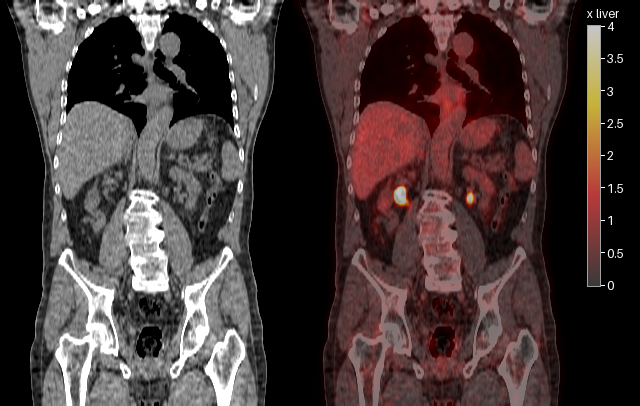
PET/CT with FDG, coronal view; CT on the left, PET fused with CT on the right.
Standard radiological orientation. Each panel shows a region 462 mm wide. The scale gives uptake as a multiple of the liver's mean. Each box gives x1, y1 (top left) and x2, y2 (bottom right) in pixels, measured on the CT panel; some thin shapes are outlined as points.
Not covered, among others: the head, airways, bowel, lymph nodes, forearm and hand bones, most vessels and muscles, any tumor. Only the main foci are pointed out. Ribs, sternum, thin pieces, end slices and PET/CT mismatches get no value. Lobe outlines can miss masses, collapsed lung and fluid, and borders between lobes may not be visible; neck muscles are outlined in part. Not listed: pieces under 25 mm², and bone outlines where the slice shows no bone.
The plane lies in the middle of the trunk.
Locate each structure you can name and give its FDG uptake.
Outlined structures:
- Left adrenal: x1=167 y1=153 x2=172 y2=158
- Right adrenal: x1=117 y1=153 x2=128 y2=165
- Left kidney: x1=170 y1=166 x2=201 y2=211
- Right kidney: x1=85 y1=181 x2=99 y2=211 and x1=116 y1=172 x2=121 y2=177
- Liver: x1=59 y1=103 x2=132 y2=199; here 1.0 times the whole liver's mean
- Lower lobe of the left lung: x1=170 y1=72 x2=232 y2=127; about 0.3 x liver
- Lower lobe of the right lung: outline 143,75 145,75 145,77 143,77 142,78 142,80 143,81 145,81 145,86 143,86 142,87 142,90 141,91 141,93 130,93 129,94 129,99 127,100 127,102 128,103 142,103 142,105 143,106 145,106 145,124 143,124 142,125 141,130 139,130 138,131 138,133 138,131 136,130 136,128 135,127 135,122 133,121 133,119 131,115 126,115 126,112 125,111 117,111 117,109 116,108 112,108 112,106 111,105 107,105 107,103 106,102 97,102 97,100 96,99 85,99 84,100 84,102 75,102 74,103 74,105 72,105 71,106 71,108 69,108 68,109 68,111 67,111 67,103 68,102 68,91 70,90 70,87 96,87 97,86 97,84 115,84 116,83 116,81 120,81 120,83 119,83 118,84 118,86 116,87 116,93 117,94 126,94 127,93 127,91 127,93 129,94 130,93 130,91 132,90 132,87 134,87 135,86 135,84 138,84 139,83 139,81 141,81 142,80 and x1=125 y1=78 x2=127 y2=83; about 0.4 x liver
- Upper lobe of the left lung: x1=163 y1=12 x2=228 y2=80; about 0.2 x liver
- Upper lobe of the right lung: x1=68 y1=16 x2=144 y2=90; about 0.2 x liver
- Pancreas: x1=188 y1=159 x2=211 y2=171
- Spleen: x1=222 y1=141 x2=239 y2=180; about 0.6 x liver
- Stomach with its contents: x1=166 y1=119 x2=202 y2=149; about 0.8 x liver
- Left atrium: x1=142 y1=87 x2=163 y2=102
- Aorta: x1=137 y1=106 x2=172 y2=177 and x1=160 y1=31 x2=180 y2=58; about 0.8 x liver
- IVC: x1=125 y1=131 x2=132 y2=152 and x1=127 y1=119 x2=132 y2=127
- Portal or splenic vein: x1=200 y1=153 x2=206 y2=158
- Pulmonary artery: x1=170 y1=66 x2=185 y2=80
- Left gluteus medius: x1=219 y1=262 x2=247 y2=327; about 0.3 x liver
- Right gluteus medius: x1=44 y1=265 x2=71 y2=343; about 0.3 x liver
- Left gluteus minimus: x1=205 y1=281 x2=222 y2=330; about 0.3 x liver
- Right gluteus minimus: x1=66 y1=281 x2=88 y2=333; about 0.4 x liver
- Left iliopsoas muscle: outline 162,203 166,203 169,206 172,214 175,215 186,234 190,253 190,271 194,272 202,262 216,262 213,271 210,271 197,283 187,283 171,264 168,250 164,243 165,231 162,227; about 0.2 x liver
- Right iliopsoas muscle: x1=77 y1=203 x2=126 y2=286; about 0.3 x liver
- Left iliac bone, acetabulum and ischium: outline 225,247 229,247 231,250 232,258 229,259 220,274 214,278 204,297 208,333 203,337 199,349 193,352 192,355 186,356 177,377 171,377 170,365 180,358 181,334 187,318 187,306 184,299 186,287 205,281 215,271; about 0.3 x liver
- Right iliac bone and acetabulum: outline 64,250 71,250 74,268 87,281 97,284 98,287 104,287 105,290 111,290 112,299 109,311 118,340 117,355 113,355 112,352 102,352 101,334 96,333 95,330 88,330 86,327 89,318 89,300 80,284 60,264 59,259; about 0.3 x liver
- Right ischium: x1=120 y1=362 x2=129 y2=377
- Sacrum: x1=132 y1=278 x2=167 y2=293; about 0.4 x liver
- Left clavicle: x1=196 y1=0 x2=205 y2=8
- Right clavicle: x1=89 y1=3 x2=99 y2=15
- Left femur: x1=206 y1=331 x2=244 y2=405; about 0.2 x liver
- Right femur: x1=56 y1=328 x2=104 y2=405; about 0.4 x liver
- Left humerus: x1=230 y1=0 x2=259 y2=21; about 0.1 x liver
- Right humerus: x1=37 y1=0 x2=66 y2=30; about 0.2 x liver
- Left scapula: x1=231 y1=16 x2=244 y2=24 and x1=212 y1=0 x2=218 y2=8 and x1=255 y1=87 x2=257 y2=99
- Right scapula: x1=77 y1=9 x2=84 y2=18 and x1=55 y1=28 x2=62 y2=33
- Vertebrae (parts of 10 levels): x1=139 y1=0 x2=143 y2=2 and x1=154 y1=0 x2=157 y2=2 and x1=123 y1=0 x2=142 y2=11 and x1=155 y1=0 x2=172 y2=8 and x1=138 y1=16 x2=159 y2=30 and x1=143 y1=31 x2=155 y2=46 and x1=147 y1=47 x2=150 y2=49 and x1=141 y1=191 x2=150 y2=196 and x1=128 y1=197 x2=153 y2=214 and x1=126 y1=219 x2=156 y2=236 and x1=130 y1=237 x2=161 y2=258 and x1=132 y1=256 x2=167 y2=277; about 0.6 x liver
- Right ribs: x1=116 y1=3 x2=123 y2=11 and x1=132 y1=16 x2=137 y2=21 and x1=85 y1=28 x2=92 y2=36 and x1=72 y1=47 x2=77 y2=55 and x1=67 y1=62 x2=71 y2=71 and x1=62 y1=81 x2=66 y2=90 and x1=61 y1=97 x2=66 y2=108 and x1=61 y1=112 x2=65 y2=124 and x1=57 y1=131 x2=60 y2=143 and x1=54 y1=156 x2=57 y2=168 and x1=56 y1=184 x2=58 y2=193 and x1=61 y1=209 x2=65 y2=221
- Left ribs: x1=176 y1=3 x2=179 y2=5 and x1=162 y1=16 x2=167 y2=21 and x1=204 y1=22 x2=213 y2=30 and x1=220 y1=41 x2=225 y2=49 and x1=227 y1=56 x2=231 y2=65 and x1=229 y1=72 x2=233 y2=80 and x1=231 y1=91 x2=235 y2=102 and x1=233 y1=106 x2=237 y2=118 and x1=234 y1=125 x2=239 y2=136 and x1=240 y1=150 x2=243 y2=161 and x1=238 y1=181 x2=242 y2=193 and x1=229 y1=212 x2=233 y2=221
On PET there is increased uptake at x1=173 y1=194 x2=180 y2=202, in or next to the left kidney (peak above the display maximum of 4 x liver). Increased uptake in or close to the right kidney lies at x1=100 y1=187 x2=114 y2=205; peak above the display maximum of 4 x liver.